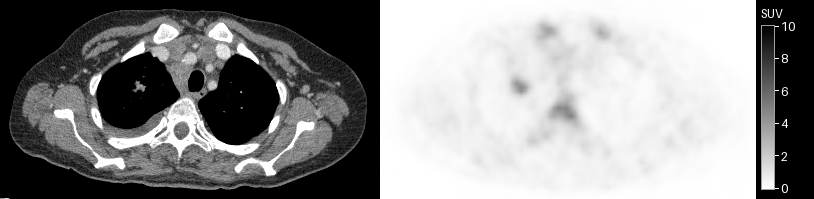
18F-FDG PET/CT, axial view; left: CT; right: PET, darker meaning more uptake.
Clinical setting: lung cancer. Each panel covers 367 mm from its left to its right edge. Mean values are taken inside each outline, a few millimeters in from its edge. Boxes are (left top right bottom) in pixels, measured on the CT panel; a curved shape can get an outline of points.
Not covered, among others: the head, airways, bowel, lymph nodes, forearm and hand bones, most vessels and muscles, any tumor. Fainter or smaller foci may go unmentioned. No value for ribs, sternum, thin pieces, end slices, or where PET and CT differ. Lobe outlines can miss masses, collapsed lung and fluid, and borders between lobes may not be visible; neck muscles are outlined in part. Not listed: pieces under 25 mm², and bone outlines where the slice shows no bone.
Thoracic level.
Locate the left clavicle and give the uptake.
At (209 23 232 41); mean SUV 2.5.
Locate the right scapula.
Outline 58,109 71,110 77,133 96,153 105,158 121,157 124,165 96,166 95,155 76,136 72,123 67,118 55,115.
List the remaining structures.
Right ribs: (120 44 144 61) and (90 76 101 94) and (93 108 101 127) and outline 165,117 165,126 148,142 126,147 117,147 110,143 110,139 113,138 133,139 143,136
Left paraspinal muscles: (183 147 212 167); mean SUV 0.5
Right clavicle: (153 24 177 43); mean SUV 2.9
Vertebrae (parts of two levels): (168 100 199 122) and outline 169,121 176,123 173,135 178,141 188,135 189,124 193,124 194,132 207,141 210,151 196,143 184,146 180,154 167,142 158,143 152,148 152,141 166,131; mean SUV 3.6
Right paraspinal muscles: (147 144 176 166); mean SUV 0.4
Upper lobe of the left lung: (199 55 278 143); mean SUV 0.3
Left ribs: (237 45 258 63) and (276 82 286 103) and (270 116 278 132) and outline 200,120 204,129 220,142 228,145 256,146 244,154 214,147 199,133 197,124
Left scapula: outline 300,121 312,122 313,127 301,132 293,145 277,158 273,164 273,174 267,174 256,163 247,163 240,170 235,170 238,163 248,158 268,161 283,151 293,139
Upper lobe of the right lung: (97 53 178 127); mean SUV 0.6